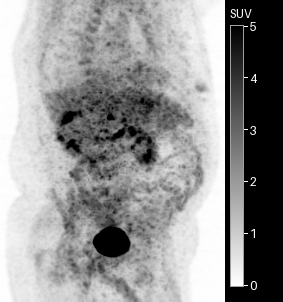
MIP of an FDG PET scan, right anterior oblique view, rotated 35°, shoulders to thighs, in inverted gray scale.
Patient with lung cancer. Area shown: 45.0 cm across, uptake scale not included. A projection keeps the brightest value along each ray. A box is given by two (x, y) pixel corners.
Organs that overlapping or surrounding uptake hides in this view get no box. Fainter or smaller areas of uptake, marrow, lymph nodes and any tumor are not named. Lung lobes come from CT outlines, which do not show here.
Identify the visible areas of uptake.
The heart is at (98, 52)-(175, 93), peak SUV 3.8 in this picture. Liver, (43, 66)-(168, 164), projected value about SUV 3.1. Right kidney (51, 100)-(89, 164): peak over SUV 5, where the scale ends. Left kidney (119, 122)-(161, 171): peak over SUV 5, where the scale ends. The urinary bladder is at (91, 221)-(132, 261), peak over SUV 5, where the scale ends.
Further increased uptake at (85, 155)-(97, 167) (peak over SUV 5, where the scale ends) lies outside the named organs, though on this projection it may overlap them. There is also increased uptake at (106, 107)-(114, 120) and (120, 117)-(126, 123) on this projection (highest among them: peak over SUV 5, where the scale ends).